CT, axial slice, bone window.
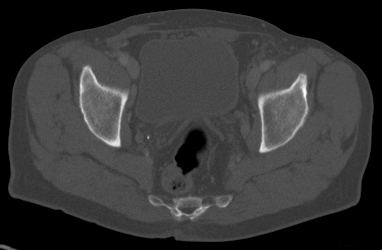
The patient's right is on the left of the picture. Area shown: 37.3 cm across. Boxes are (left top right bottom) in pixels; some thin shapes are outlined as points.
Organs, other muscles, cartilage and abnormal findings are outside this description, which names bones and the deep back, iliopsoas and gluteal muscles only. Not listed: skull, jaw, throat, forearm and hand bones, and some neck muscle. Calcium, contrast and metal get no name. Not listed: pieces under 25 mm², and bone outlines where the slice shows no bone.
Pelvis.
Left ilium and acetabulum: (258 73 309 152). Right ilium and acetabulum: (79 65 127 147). Sacrum at (148 195 231 220). The left gluteus maximus is at (227 153 344 220). Right gluteus maximus: (33 144 151 218). Left gluteus medius: outline 342,78 348,78 354,85 355,115 341,141 340,154 320,160 298,160 293,157 296,151 311,147 329,132 335,106 335,85. Right gluteus medius: (28 70 63 149). Left gluteus minimus: outline 325,75 331,78 328,117 312,140 289,149 315,109 319,82. Right gluteus minimus: (53 70 90 137). Left iliopsoas: (262 53 318 87). The right iliopsoas is at (70 47 124 86).